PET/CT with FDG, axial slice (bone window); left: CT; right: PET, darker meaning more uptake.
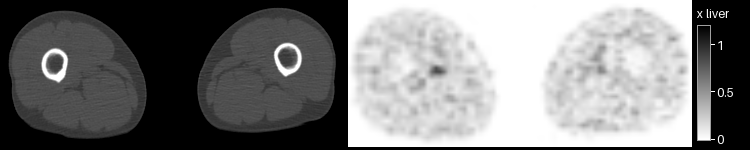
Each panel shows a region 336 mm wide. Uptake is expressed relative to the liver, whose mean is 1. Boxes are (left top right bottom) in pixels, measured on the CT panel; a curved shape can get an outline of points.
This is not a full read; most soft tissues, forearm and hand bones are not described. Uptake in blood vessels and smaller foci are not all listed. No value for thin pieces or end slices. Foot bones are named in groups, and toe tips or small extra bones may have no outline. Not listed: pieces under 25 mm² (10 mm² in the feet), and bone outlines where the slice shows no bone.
The slice passes through the thighs.
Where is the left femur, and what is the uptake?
At (273 41 302 77); mean uptake 0.1 times the liver's.
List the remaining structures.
Right femur: (41 47 68 83); mean uptake 0.1 times the liver's